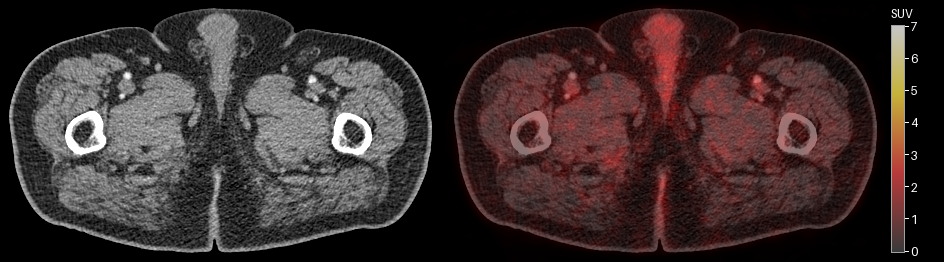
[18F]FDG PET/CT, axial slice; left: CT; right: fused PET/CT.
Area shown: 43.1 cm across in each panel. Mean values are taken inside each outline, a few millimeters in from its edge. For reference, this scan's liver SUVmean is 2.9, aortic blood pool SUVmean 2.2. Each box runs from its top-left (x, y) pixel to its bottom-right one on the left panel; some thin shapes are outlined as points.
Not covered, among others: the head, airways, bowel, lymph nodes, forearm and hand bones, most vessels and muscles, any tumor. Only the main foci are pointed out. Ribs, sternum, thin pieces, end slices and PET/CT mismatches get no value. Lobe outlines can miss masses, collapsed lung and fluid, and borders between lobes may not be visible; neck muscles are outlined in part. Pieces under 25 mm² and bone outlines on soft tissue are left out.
Upper thighs.
Left gluteus maximus (265, 168) to (381, 220): SUVmean about 0.6. Right gluteus maximus (57, 168) to (164, 225): SUVmean about 0.6. Left femur (332, 112) to (371, 155): SUVmean about 0.8. Right femur (65, 111) to (105, 154): SUVmean about 0.8.